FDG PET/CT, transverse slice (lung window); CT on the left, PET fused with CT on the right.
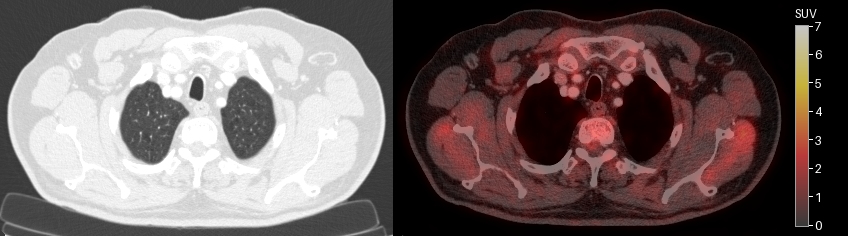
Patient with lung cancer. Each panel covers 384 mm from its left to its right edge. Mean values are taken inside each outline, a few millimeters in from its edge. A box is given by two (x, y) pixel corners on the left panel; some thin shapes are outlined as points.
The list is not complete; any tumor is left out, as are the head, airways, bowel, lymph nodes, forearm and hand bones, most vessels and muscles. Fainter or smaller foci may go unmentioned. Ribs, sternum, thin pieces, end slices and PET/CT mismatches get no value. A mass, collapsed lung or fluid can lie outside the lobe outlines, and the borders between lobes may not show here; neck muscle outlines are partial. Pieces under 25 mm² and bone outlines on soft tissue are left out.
Lower neck and top of the chest.
Structures:
- Left upper lobe: (221, 75)-(275, 159); SUVmean about 0.3
- Right upper lobe: (119, 80)-(187, 164); SUVmean about 0.4
- Left deep back muscles: (202, 163)-(227, 188); SUVmean about 0.8
- Right deep back muscles: (164, 163)-(192, 188); SUVmean about 0.9
- Left clavicle: (224, 55)-(239, 70)
- Right clavicle: (160, 52)-(180, 70); SUVmean about 1.6
- Left scapula: outline (321, 128) (331, 128) (336, 135) (322, 141) (315, 160) (304, 175) (305, 182) (317, 187) (318, 192) (310, 196) (293, 182) (267, 202) (265, 198) (270, 189) (314, 157)
- Right scapula: outline (59, 124) (75, 127) (84, 161) (97, 167) (99, 165) (120, 180) (128, 190) (125, 196) (121, 195) (120, 188) (109, 174) (98, 168) (89, 169) (74, 188) (66, 185) (67, 180) (81, 175) (82, 165) (72, 138) (56, 129)
- Sternum: (170, 36)-(232, 59)
- Vertebrae (parts of two levels): (182, 118)-(215, 144) and (179, 148)-(189, 154) and outline (215, 152) (218, 152) (217, 156) (205, 162) (201, 168) (198, 185) (193, 184) (195, 181) (193, 163) (181, 154) (189, 155) (192, 159) (203, 159) (205, 155) (214, 154) and (167, 157)-(180, 173) and (218, 162)-(227, 173); SUVmean about 2.2
- Right ribs: (130, 63)-(152, 84) and (110, 108)-(118, 131) and outline (174, 150) (173, 157) (167, 166) (151, 173) (130, 170) (122, 162) (122, 160) (127, 160) (136, 165) (155, 166)
- Left ribs: outline (245, 43) (246, 48) (251, 49) (258, 58) (264, 74) (271, 83) (271, 90) (268, 90) (248, 71) (247, 49) (242, 48) and (275, 123)-(284, 145) and (227, 159)-(258, 173)
There is a focus of increased uptake at the level of the lower neck or upper chest, 14 cm left of the midline (peak SUV 2.8 in this picture), at (343, 129)-(349, 139).